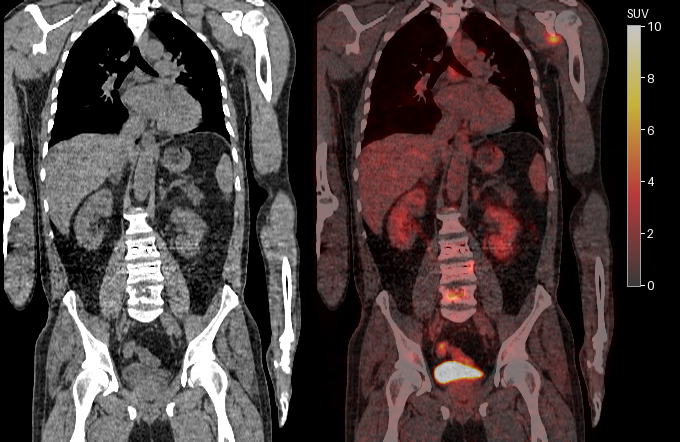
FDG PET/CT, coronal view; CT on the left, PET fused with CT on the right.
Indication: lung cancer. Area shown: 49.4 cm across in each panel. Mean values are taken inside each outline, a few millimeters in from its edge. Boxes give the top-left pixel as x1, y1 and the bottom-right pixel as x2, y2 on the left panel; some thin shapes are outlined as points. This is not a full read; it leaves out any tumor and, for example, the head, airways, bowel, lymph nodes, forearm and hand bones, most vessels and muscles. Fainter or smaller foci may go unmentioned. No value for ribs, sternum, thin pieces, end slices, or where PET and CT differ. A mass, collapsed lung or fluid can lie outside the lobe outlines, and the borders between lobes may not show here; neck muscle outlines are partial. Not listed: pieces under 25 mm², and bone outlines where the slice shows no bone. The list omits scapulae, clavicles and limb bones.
The plane lies in the middle of the trunk.
[{"structure": "left adrenal gland", "location": "x1=159 y1=185 x2=169 y2=199"}, {"structure": "right adrenal gland", "location": "x1=109 y1=176 x2=119 y2=183"}, {"structure": "left kidney", "location": "x1=170 y1=208 x2=205 y2=257", "uptake": "SUVmean 2.6"}, {"structure": "right kidney", "location": "x1=74 y1=189 x2=111 y2=248", "uptake": "SUVmean 2.3"}, {"structure": "liver", "location": "x1=46 y1=133 x2=125 y2=235 and x1=127 y1=148 x2=136 y2=160", "uptake": "SUVmean 1.7"}, {"structure": "left lower lobe", "location": "x1=194 y1=125 x2=207 y2=130"}, {"structure": "right lower lobe", "location": "x1=49 y1=81 x2=126 y2=145", "uptake": "SUVmean 0.6"}, {"structure": "left upper lobe", "location": "outline 166,15 172,15 173,19 184,24 212,54 218,77 219,93 221,94 224,128 228,138 208,130 208,127 204,124 201,103 189,93 190,88 187,85 176,81 183,69 172,59 172,52 165,48 164,43 150,27 155,17 165,17", "uptake": "SUVmean 0.4"}, {"structure": "right upper lobe", "location": "x1=59 y1=15 x2=132 y2=85", "uptake": "SUVmean 0.4"}, {"structure": "pancreas", "location": "x1=181 y1=185 x2=203 y2=203", "uptake": "SUVmean 0.9"}, {"structure": "spleen", "location": "x1=215 y1=154 x2=232 y2=192", "uptake": "SUVmean 1.6"}, {"structure": "stomach", "location": "x1=161 y1=146 x2=190 y2=171", "uptake": "SUVmean 1.2"}, {"structure": "myocardium", "location": "outline 172,88 183,88 193,96 201,107 201,117 198,123 191,130 180,132 179,134 164,132 158,126 159,122 171,127 185,124 192,117 194,110 191,103 183,96 170,95", "uptake": "SUVmean 1.0"}, {"structure": "left atrium", "location": "x1=125 y1=84 x2=168 y2=119", "uptake": "SUVmean 1.3"}, {"structure": "left ventricle", "location": "x1=161 y1=96 x2=193 y2=126", "uptake": "SUVmean 1.3"}, {"structure": "aorta", "location": "x1=133 y1=146 x2=152 y2=201 and x1=145 y1=41 x2=163 y2=57", "uptake": "SUVmean 1.3"}, {"structure": "left iliac or femoral vein", "location": "x1=159 y1=311 x2=180 y2=336", "uptake": "SUVmean 1.3"}, {"structure": "right iliac or femoral vein", "location": "x1=120 y1=315 x2=125 y2=325"}, {"structure": "inferior vena cava", "location": "outline 129,116 141,116 144,120 144,126 139,136 133,140 132,147 126,152 126,162 121,169 119,177 118,175 112,175 109,170 112,163 120,159 126,151 125,144 119,138 119,133", "uptake": "SUVmean 1.4"}, {"structure": "portal and splenic vein", "location": "x1=170 y1=180 x2=185 y2=184"}, {"structure": "pulmonary artery", "location": "x1=155 y1=60 x2=170 y2=74", "uptake": "SUVmean 1.3"}, {"structure": "left gluteus medius", "location": "x1=227 y1=307 x2=250 y2=366", "uptake": "SUVmean 0.7"}, {"structure": "right gluteus medius", "location": "x1=47 y1=307 x2=71 y2=383", "uptake": "SUVmean 0.8"}, {"structure": "left gluteus minimus", "location": "x1=214 y1=322 x2=234 y2=368", "uptake": "SUVmean 0.7"}, {"structure": "right gluteus minimus", "location": "x1=64 y1=330 x2=84 y2=381", "uptake": "SUVmean 0.8"}, {"structure": "left iliopsoas", "location": "outline 158,238 163,242 168,254 174,260 183,279 187,294 188,315 199,315 208,306 213,296 218,296 219,298 219,308 216,314 204,329 190,340 180,318 173,314 165,295 164,273 161,271 162,255 157,244", "uptake": "SUVmean 0.6"}, {"structure": "right iliopsoas", "location": "outline 118,240 121,240 123,245 127,276 120,306 116,314 110,318 107,338 105,342 102,342 84,325 82,318 78,314 77,303 83,303 83,308 89,315 93,317 103,316 100,304 100,288 107,271 112,249", "uptake": "SUVmean 0.7"}, {"structure": "left hip bone", "location": "outline 224,285 230,287 234,292 237,302 221,320 218,329 213,335 211,351 215,357 212,362 200,362 194,368 189,368 186,371 186,377 190,378 191,385 184,385 183,387 181,378 188,345 219,312 and x1=166 y1=403 x2=173 y2=415", "uptake": "SUVmean 1.1"}, {"structure": "right hip bone", "location": "outline 68,290 72,290 74,294 75,308 80,321 87,330 106,346 106,353 108,354 117,386 116,390 107,392 109,380 102,372 99,370 85,370 81,366 85,360 81,331 63,301 and x1=128 y1=406 x2=135 y2=419", "uptake": "SUVmean 1.0"}, {"structure": "sacrum", "location": "x1=128 y1=309 x2=161 y2=321", "uptake": "SUVmean 1.8"}, {"structure": "vertebrae (parts of 7 levels)", "location": "x1=114 y1=0 x2=147 y2=12 and x1=128 y1=15 x2=145 y2=27 and x1=131 y1=30 x2=141 y2=36 and x1=123 y1=214 x2=151 y2=233 and x1=125 y1=238 x2=158 y2=257 and x1=126 y1=260 x2=162 y2=282 and x1=126 y1=285 x2=162 y2=302", "uptake": "SUVmean 1.8 outside the foci"}, {"structure": "right ribs", "location": "outline 111,0 113,0 114,6 112,6 109,10 106,10 101,16 98,16 96,20 89,21 88,23 88,21 92,17 97,15 99,11 101,11 103,7 and x1=118 y1=11 x2=125 y2=16 and x1=70 y1=32 x2=80 y2=40 and x1=62 y1=52 x2=67 y2=61 and x1=56 y1=71 x2=61 y2=81 and x1=51 y1=88 x2=56 y2=98 and x1=51 y1=103 x2=55 y2=113 and x1=48 y1=120 x2=52 y2=132 and x1=42 y1=142 x2=47 y2=156 and x1=40 y1=169 x2=44 y2=181 and x1=44 y1=200 x2=47 y2=211 and x1=49 y1=232 x2=52 y2=237"}, {"structure": "left ribs", "location": "x1=148 y1=11 x2=152 y2=16 and x1=173 y1=13 x2=186 y2=25 and x1=196 y1=34 x2=205 y2=40 and x1=211 y1=51 x2=217 y2=61 and x1=217 y1=69 x2=223 y2=80 and x1=220 y1=88 x2=226 y2=98 and x1=223 y1=105 x2=228 y2=117 and x1=225 y1=124 x2=233 y2=136 and x1=232 y1=148 x2=237 y2=160 and x1=235 y1=176 x2=238 y2=188"}]
A focus of increased uptake lies at the level of the chest, 17 cm left of the midline, at x1=232 y1=34 x2=248 y2=44; peak SUV 6.6 in this picture. There is a focus of increased uptake in the spine (peak SUV 5.8 in this picture), at x1=133 y1=292 x2=151 y2=299. Focal uptake in the spine, at x1=156 y1=266 x2=158 y2=271: peak SUV 4.4 in this picture. A focus of increased uptake lies in the chest, near the midline, at x1=137 y1=67 x2=144 y2=78; peak SUV 3.5 in this picture. A focus of increased uptake lies in the chest, right of the midline, next to the right lower lobe and the right upper lobe, at x1=104 y1=82 x2=106 y2=87; peak SUV 2.8 in this picture.
There is also increased uptake at x1=121 y1=358 x2=169 y2=383 and x1=126 y1=343 x2=131 y2=351 (brightest of these: peak above SUV 10, the top of the scale).